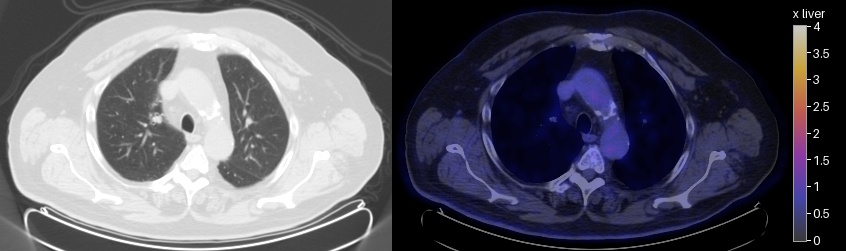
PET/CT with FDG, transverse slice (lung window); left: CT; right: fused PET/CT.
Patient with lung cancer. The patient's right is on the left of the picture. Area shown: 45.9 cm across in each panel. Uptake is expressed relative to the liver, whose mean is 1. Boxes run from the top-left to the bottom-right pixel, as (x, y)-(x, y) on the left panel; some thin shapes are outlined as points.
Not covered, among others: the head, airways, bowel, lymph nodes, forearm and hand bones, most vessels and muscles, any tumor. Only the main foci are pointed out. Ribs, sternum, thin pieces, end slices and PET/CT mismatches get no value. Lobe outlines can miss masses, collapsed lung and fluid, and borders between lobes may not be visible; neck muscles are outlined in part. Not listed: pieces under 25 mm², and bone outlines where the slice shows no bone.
Chest.
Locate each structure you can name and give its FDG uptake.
Left lower lobe, (217, 160)-(262, 187), mean uptake 0.2 times the liver's. Right lower lobe at (123, 168)-(169, 181). The left upper lobe is at (217, 54)-(288, 177), mean uptake 0.2 times the liver's. Right upper lobe, (96, 48)-(186, 176), mean uptake 0.2 times the liver's. Aorta, (180, 70)-(233, 159), mean uptake 0.8 times the liver's. Left deep back muscles, (194, 188)-(223, 211), mean uptake 0.3 times the liver's. Right deep back muscles, (154, 186)-(185, 209), mean uptake 0.3 times the liver's. Left scapula at outline (316, 151) (327, 151) (329, 155) (315, 163) (309, 177) (295, 190) (295, 206) (289, 207) (281, 200) (267, 200) (258, 206) (259, 199) (287, 192) (304, 179) (310, 171). The right scapula is at outline (57, 144) (66, 148) (74, 170) (81, 177) (101, 192) (119, 196) (121, 201) (118, 203) (110, 198) (94, 201) (94, 190) (73, 172) (68, 158) (63, 153) (51, 149). Sternum at (188, 33)-(213, 50). The vertebrae (parts of two levels) are at (182, 148)-(208, 173) and (178, 174)-(186, 179) and outline (178, 175) (178, 177) (187, 179) (192, 183) (199, 179) (205, 179) (208, 183) (191, 196) (188, 204) (185, 188) (174, 179) and (161, 184)-(172, 192), mean uptake 0.7 times the liver's. Right ribs: (95, 78)-(108, 93) and (87, 107)-(93, 122) and (87, 136)-(109, 174) and outline (176, 167) (178, 167) (177, 172) (159, 189) (154, 190) (149, 188) (152, 182) (169, 174). The left ribs are at outline (247, 50) (258, 60) (273, 80) (279, 94) (275, 91) (265, 75) (244, 55) (244, 52) and (290, 118)-(297, 136) and (271, 152)-(291, 182).